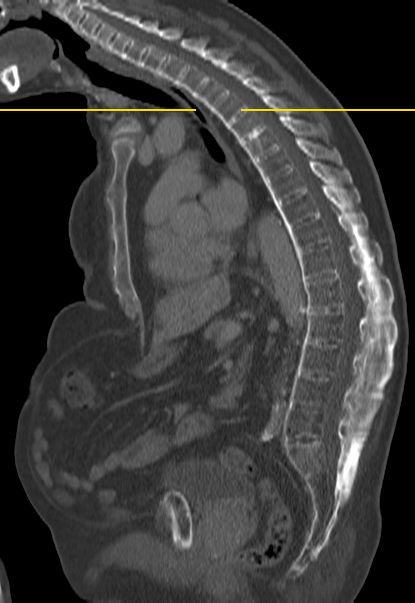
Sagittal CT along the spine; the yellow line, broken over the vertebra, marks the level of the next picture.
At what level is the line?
The slice is at T5.
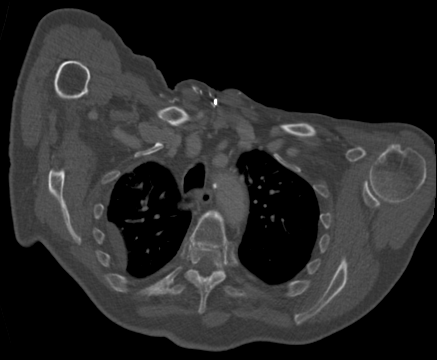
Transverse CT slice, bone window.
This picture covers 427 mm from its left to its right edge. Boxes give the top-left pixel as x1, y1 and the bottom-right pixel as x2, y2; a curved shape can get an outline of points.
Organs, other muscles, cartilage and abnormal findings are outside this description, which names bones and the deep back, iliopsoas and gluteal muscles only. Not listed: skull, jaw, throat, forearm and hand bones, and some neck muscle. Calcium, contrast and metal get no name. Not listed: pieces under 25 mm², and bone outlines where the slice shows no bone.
Labeled structures:
- Part of T4: x1=206 y1=211 x2=221 y2=216
- T5 vertebra: x1=189 y1=214 x2=227 y2=247
- Part of T6: outline 193,244 196,248 199,244 200,248 218,251 225,257 221,268 224,279 208,291 201,313 200,289 185,276 186,271 195,269 202,277 208,277 219,268 205,250 193,264
- Part of T7: x1=169 y1=285 x2=182 y2=293 and x1=226 y1=286 x2=233 y2=293
- Left clavicle: x1=280 y1=123 x2=315 y2=137
- Right clavicle: x1=157 y1=106 x2=189 y2=123
- Left humerus: x1=368 y1=144 x2=425 y2=202
- Right humerus: x1=54 y1=60 x2=90 y2=99
- Left scapula: outline 344,255 348,274 341,290 317,313 297,323 295,314 309,310 323,295 and x1=362 y1=179 x2=381 y2=207 and x1=347 y1=147 x2=365 y2=161
- Right scapula: outline 62,168 62,195 71,225 80,237 79,242 70,234 60,206 48,189 49,172
- Left deep back muscles: x1=209 y1=291 x2=241 y2=316
- Right deep back muscles: x1=168 y1=286 x2=198 y2=310
- Right ribs: x1=134 y1=143 x2=159 y2=156 and x1=102 y1=171 x2=119 y2=183 and x1=94 y1=204 x2=102 y2=217 and x1=94 y1=229 x2=104 y2=243 and x1=97 y1=251 x2=110 y2=265 and x1=106 y1=274 x2=127 y2=291 and x1=141 y1=277 x2=168 y2=295
- Left ribs: x1=274 y1=154 x2=299 y2=171 and x1=313 y1=184 x2=327 y2=197 and x1=320 y1=214 x2=330 y2=228 and x1=319 y1=235 x2=329 y2=251 and x1=306 y1=260 x2=319 y2=273 and x1=286 y1=281 x2=307 y2=296